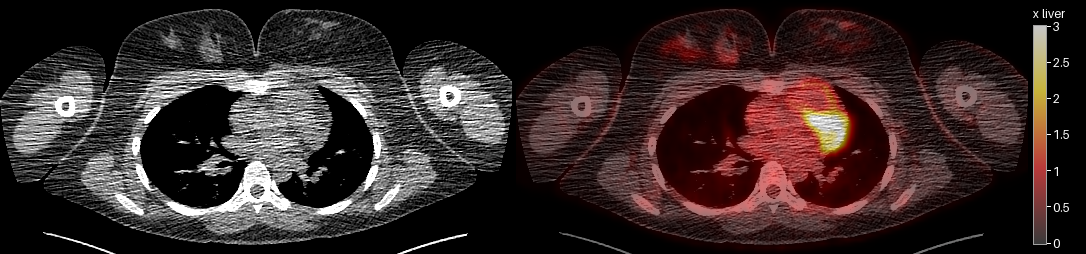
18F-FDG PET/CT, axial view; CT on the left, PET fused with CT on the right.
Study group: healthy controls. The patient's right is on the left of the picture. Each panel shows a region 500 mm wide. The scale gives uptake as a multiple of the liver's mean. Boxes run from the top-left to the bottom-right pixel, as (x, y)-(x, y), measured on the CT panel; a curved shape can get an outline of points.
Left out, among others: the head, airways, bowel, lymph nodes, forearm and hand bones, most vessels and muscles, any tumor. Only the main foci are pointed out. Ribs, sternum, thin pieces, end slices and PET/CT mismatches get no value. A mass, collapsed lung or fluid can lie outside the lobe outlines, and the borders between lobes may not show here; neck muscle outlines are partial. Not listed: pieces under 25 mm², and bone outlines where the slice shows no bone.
Thoracic level.
[{"structure": "lower lobe of the left lung", "location": "(279, 165)-(366, 207)", "uptake": "about 0.4 x liver"}, {"structure": "lower lobe of the right lung", "location": "(141, 153)-(244, 207)", "uptake": "about 0.4 x liver"}, {"structure": "middle lobe of the right lung", "location": "(141, 102)-(228, 159)", "uptake": "about 0.3 x liver"}, {"structure": "upper lobe of the left lung", "location": "(308, 87)-(372, 170)", "uptake": "about 0.3 x liver"}, {"structure": "upper lobe of the right lung", "location": "(178, 87)-(241, 119)", "uptake": "about 0.2 x liver"}, {"structure": "heart muscle", "location": "(291, 112)-(327, 144)", "uptake": "above the display maximum of 3 x liver"}, {"structure": "left atrium", "location": "(246, 134)-(296, 157)", "uptake": "about 0.8 x liver"}, {"structure": "right atrium", "location": "(231, 103)-(248, 125)"}, {"structure": "right ventricle", "location": "(274, 91)-(314, 114)", "uptake": "about 1.0 x liver"}, {"structure": "aorta", "location": "(273, 162)-(292, 181)", "uptake": "about 0.8 x liver"}, {"structure": "left paraspinal muscles", "location": "(261, 205)-(297, 225)", "uptake": "about 0.3 x liver"}, {"structure": "right paraspinal muscles", "location": "(217, 205)-(254, 225)", "uptake": "about 0.3 x liver"}, {"structure": "left humerus", "location": "(439, 86)-(460, 106)", "uptake": "about 0.2 x liver"}, {"structure": "right humerus", "location": "(55, 96)-(75, 116)", "uptake": "about 0.3 x liver"}, {"structure": "left scapula", "location": "(375, 187)-(398, 209)"}, {"structure": "right scapula", "location": "(117, 194)-(142, 214)"}, {"structure": "sternum", "location": "(245, 80)-(269, 93)"}, {"structure": "vertebrae (parts of two levels)", "location": "outline (254, 162) (267, 169) (270, 175) (268, 188) (287, 206) (283, 210) (267, 199) (260, 201) (264, 188) (257, 182) (248, 189) (256, 199) (243, 202) (236, 210) (229, 210) (243, 193) (246, 168) and (254, 205)-(260, 211)", "uptake": "about 0.9 x liver"}, {"structure": "right ribs", "location": "(144, 108)-(159, 122) and (132, 137)-(139, 154) and (137, 166)-(148, 188) and outline (241, 184) (242, 191) (224, 210) (184, 214) (169, 205) (169, 202) (176, 203) (198, 212) (216, 208) (232, 198)"}, {"structure": "left ribs", "location": "(351, 100)-(365, 116) and (374, 134)-(380, 157) and (366, 166)-(376, 187) and (271, 182)-(292, 207) and (320, 200)-(350, 213)"}]